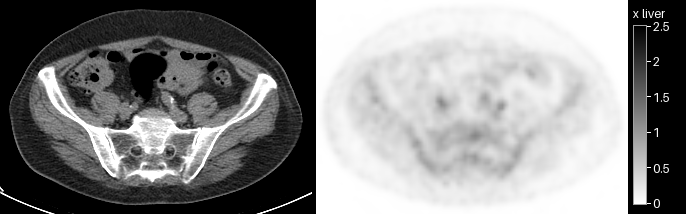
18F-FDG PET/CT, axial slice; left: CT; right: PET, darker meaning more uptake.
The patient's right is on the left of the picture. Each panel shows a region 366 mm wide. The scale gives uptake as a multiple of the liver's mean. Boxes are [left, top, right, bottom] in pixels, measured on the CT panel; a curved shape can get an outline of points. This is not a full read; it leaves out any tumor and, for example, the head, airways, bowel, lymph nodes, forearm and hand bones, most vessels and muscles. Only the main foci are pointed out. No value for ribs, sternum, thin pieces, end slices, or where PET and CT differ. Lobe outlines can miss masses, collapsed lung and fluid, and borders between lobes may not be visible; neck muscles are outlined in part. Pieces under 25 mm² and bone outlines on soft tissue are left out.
The slice passes through the pelvis.
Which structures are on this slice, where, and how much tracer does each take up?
| Structure | Location | Uptake |
|---|---|---|
| left iliac artery | [162, 92, 174, 104] | - |
| left iliac vein | [170, 105, 186, 122] | - |
| right iliac vein | [119, 104, 131, 117] | - |
| left deep back muscles | [163, 177, 175, 184] | - |
| right deep back muscles | [127, 176, 146, 185] | - |
| left gluteus maximus | [197, 149, 244, 184] | mean uptake 0.3 times the liver's |
| right gluteus maximus | outline 55,143 65,145 99,167 108,176 110,183 97,181 64,161 54,152 52,146 | mean uptake 0.3 times the liver's |
| left gluteus medius | outline 272,98 276,102 276,113 268,132 211,155 216,143 226,133 254,119 | mean uptake 0.3 times the liver's |
| right gluteus medius | outline 33,100 37,100 60,122 83,135 90,142 93,154 84,153 67,141 42,130 32,116 | mean uptake 0.4 times the liver's |
| right gluteus minimus | outline 41,91 57,110 78,127 50,113 42,102 | - |
| left iliopsoas | [187, 88, 251, 126] | mean uptake 0.3 times the liver's |
| right iliopsoas | [63, 93, 119, 126] | mean uptake 0.4 times the liver's |
| left ilium | outline 259,74 270,77 275,86 265,94 254,111 232,123 218,135 196,175 184,182 187,161 200,131 203,128 221,126 244,110 | mean uptake 0.7 times the liver's |
| right ilium | outline 49,67 53,69 56,85 68,107 86,123 105,129 104,136 117,163 116,176 112,176 101,164 84,127 60,112 50,100 38,77 41,70 | mean uptake 0.7 times the liver's |
| sacrum | [105, 117, 199, 181] | mean uptake 0.7 times the liver's |